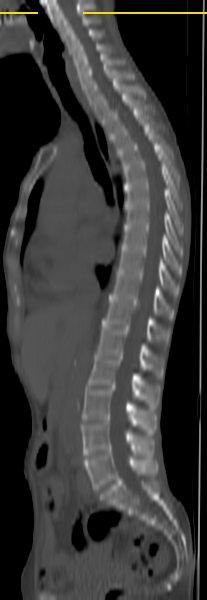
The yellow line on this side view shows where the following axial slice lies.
The line crosses the C2 vertebral body.
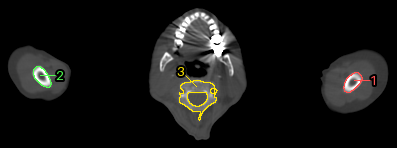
Axial CT, bone window.
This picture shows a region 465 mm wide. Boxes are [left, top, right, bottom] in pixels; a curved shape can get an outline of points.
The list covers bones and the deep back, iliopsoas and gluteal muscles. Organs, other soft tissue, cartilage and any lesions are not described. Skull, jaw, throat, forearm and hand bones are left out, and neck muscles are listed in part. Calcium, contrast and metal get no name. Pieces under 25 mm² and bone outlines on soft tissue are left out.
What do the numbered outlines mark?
1: left humerus
2: right humerus
3: C2 vertebra